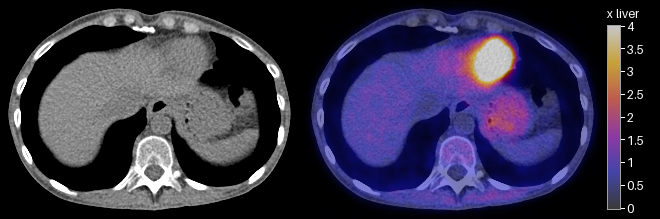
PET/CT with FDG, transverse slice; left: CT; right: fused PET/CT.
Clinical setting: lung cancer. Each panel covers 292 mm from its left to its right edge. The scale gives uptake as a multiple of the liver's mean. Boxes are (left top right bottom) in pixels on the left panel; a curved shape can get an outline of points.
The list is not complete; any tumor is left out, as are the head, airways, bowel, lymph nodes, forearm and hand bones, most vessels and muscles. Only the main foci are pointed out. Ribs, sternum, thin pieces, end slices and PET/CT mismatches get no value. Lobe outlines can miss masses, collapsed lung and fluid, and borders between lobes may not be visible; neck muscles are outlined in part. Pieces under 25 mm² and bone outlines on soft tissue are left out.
Lower chest and upper abdomen.
Liver (39 46 199 165): here 1.0 times the whole liver's mean. The left lower lobe is at outline 240,49 255,55 272,75 279,111 275,147 247,179 236,184 203,184 189,177 180,165 172,131 192,155 214,168 232,168 244,163 253,156 262,139 262,114 256,89 243,83 239,91 236,87 231,88 233,83 230,80 203,79 219,58, mean uptake 0.4 times the liver's. Right lower lobe outline 55,61 64,62 41,89 34,109 34,128 42,147 63,168 82,169 95,163 102,154 109,131 120,121 135,117 144,109 144,127 131,144 127,171 111,187 93,190 68,187 43,173 26,147 20,108 23,89 35,66: mean uptake 0.5 times the liver's. The right middle lobe is at (35 26 142 65), mean uptake 0.3 times the liver's. The left upper lobe is at (211 34 242 57). Spleen (191 129 258 162): mean uptake 0.8 times the liver's. Stomach (172 89 235 140): mean uptake 1.7 times the liver's. Myocardium (188 45 204 63): peak above 4 times the liver's mean, the top of the scale. Right ventricle: (163 39 195 63). Aorta, (151 114 171 133), mean uptake 0.6 times the liver's. The inferior vena cava is at (112 97 139 116), mean uptake 0.6 times the liver's. The left deep back muscles are at (159 188 208 207), mean uptake 1.1 times the liver's. Right deep back muscles, (106 189 150 207), mean uptake 1.0 times the liver's. The vertebra is at (126 135 179 193), mean uptake 1.1 times the liver's. Right ribs at (35 41 53 57) and (17 78 25 93) and (14 109 19 125) and (22 144 31 162) and (112 168 134 190) and (49 180 73 193). Left ribs at (234 38 250 50) and (266 64 278 76) and (277 94 284 108) and (279 126 282 143) and (249 166 264 182) and (174 170 179 176) and (186 179 207 189).